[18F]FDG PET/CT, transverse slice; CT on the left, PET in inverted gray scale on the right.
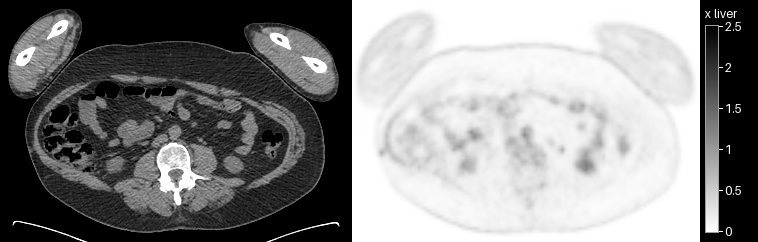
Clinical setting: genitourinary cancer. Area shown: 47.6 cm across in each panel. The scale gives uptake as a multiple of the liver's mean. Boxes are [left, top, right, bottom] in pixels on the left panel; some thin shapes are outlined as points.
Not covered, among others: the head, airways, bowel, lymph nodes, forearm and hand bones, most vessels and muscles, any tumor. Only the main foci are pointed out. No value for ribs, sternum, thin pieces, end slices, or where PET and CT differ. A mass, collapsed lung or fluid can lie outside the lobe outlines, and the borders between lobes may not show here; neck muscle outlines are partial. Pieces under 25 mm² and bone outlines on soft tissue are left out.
The slice passes through the abdomen.
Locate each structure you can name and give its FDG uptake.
Left kidney, [223, 155, 244, 174], mean uptake 1.0 times the liver's. The right kidney is at [105, 156, 125, 173]. Aorta [168, 125, 180, 139]: mean uptake 0.8 times the liver's. Inferior vena cava at [152, 134, 167, 145]. The left deep back muscles are at [183, 182, 229, 209], mean uptake 0.1 times the liver's. The right deep back muscles are at [126, 186, 172, 213], mean uptake 0.1 times the liver's. Left psoas, [193, 145, 215, 173], mean uptake 0.2 times the liver's. Right psoas [135, 152, 156, 178]: mean uptake 0.1 times the liver's. The vertebrae (parts of two levels) are at [157, 143, 204, 190] and outline 181,180 184,180 188,185 179,190 180,204 176,204 174,199 174,190 167,189 165,187 171,183 174,188 178,188, mean uptake 0.5 times the liver's.